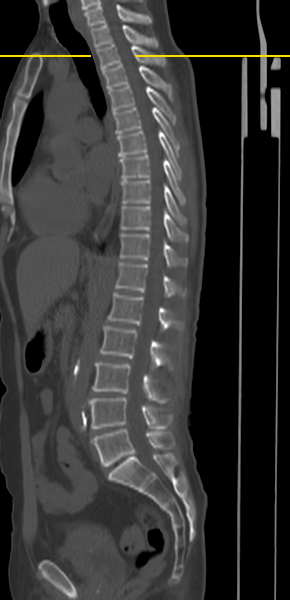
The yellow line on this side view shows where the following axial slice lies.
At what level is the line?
The slice is at T3.
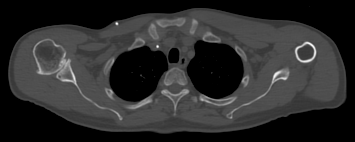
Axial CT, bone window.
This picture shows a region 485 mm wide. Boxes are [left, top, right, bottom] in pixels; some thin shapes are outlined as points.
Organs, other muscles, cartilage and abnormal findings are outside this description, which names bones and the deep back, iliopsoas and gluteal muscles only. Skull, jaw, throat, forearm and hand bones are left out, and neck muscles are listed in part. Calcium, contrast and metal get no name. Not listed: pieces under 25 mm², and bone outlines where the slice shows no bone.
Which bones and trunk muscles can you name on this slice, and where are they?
Structures:
- T3 vertebra: [164, 67, 187, 84] and outline 186,89 188,92 178,99 175,110 173,101 162,93 162,90 167,90 172,94 178,94
- Part of T4: [191, 96, 196, 102]
- Left 1st rib: [202, 31, 220, 41]
- Left 2nd rib: [235, 46, 245, 60]
- Left 3rd rib: [242, 75, 248, 86]
- Left 4th rib: [199, 95, 236, 105]
- Right 1st rib: [128, 38, 144, 49]
- Right 2nd rib: [104, 56, 114, 73]
- Right 3rd rib: [105, 88, 112, 98]
- Right 4th rib: [125, 96, 152, 108]
- Sternum: [155, 18, 187, 27]
- Left clavicle: [189, 18, 198, 33]
- Right clavicle: [146, 22, 158, 38]
- Left humerus: [294, 41, 316, 63]
- Right humerus: [32, 39, 66, 75]
- Left scapula: outline 284,67 287,67 289,71 285,80 277,80 263,96 235,110 231,118 227,116 235,108 263,94 268,89 273,74
- Right scapula: outline 68,58 81,92 99,106 111,106 115,110 114,107 122,115 121,119 114,112 100,108 86,99 73,83 64,82 56,77 56,73
- Left deep back muscles: [179, 98, 199, 114]
- Right deep back muscles: [152, 98, 172, 114]